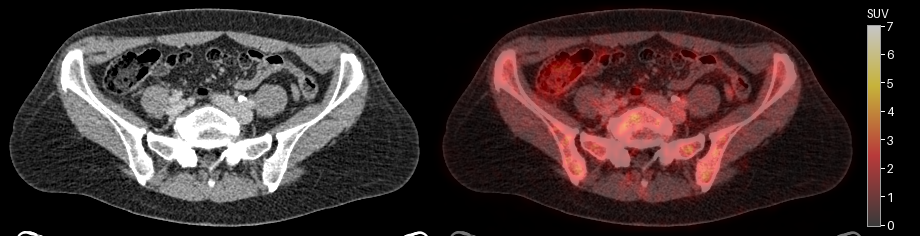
PET/CT with FDG, transverse slice; CT on the left, PET fused with CT on the right.
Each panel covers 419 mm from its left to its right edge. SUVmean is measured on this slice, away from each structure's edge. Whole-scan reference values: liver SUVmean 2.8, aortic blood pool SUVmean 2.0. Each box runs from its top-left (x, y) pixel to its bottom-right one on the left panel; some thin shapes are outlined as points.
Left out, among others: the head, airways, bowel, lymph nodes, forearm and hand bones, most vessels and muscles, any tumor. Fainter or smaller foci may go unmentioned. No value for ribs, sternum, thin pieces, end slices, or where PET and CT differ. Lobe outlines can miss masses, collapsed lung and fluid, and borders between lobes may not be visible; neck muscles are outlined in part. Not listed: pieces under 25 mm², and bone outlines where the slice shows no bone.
Pelvic level.
The left iliac artery is at (238, 95) to (252, 107). Right iliac artery at (169, 91) to (182, 102). The left iliac vein is at (213, 94) to (252, 124), mean SUV 1.8, below the liver. Right iliac vein: (167, 100) to (185, 114). The left paraspinal muscles are at (215, 171) to (259, 199), mean SUV 0.7. Right paraspinal muscles (157, 168) to (205, 199): mean SUV 0.9. Right gluteus maximus at (120, 166) to (128, 174). Left gluteus medius outline (361, 86) (365, 91) (362, 110) (353, 124) (305, 162) (292, 167) (290, 158) (306, 132) (325, 120): mean SUV 0.9. The right gluteus medius is at outline (69, 92) (108, 121) (122, 141) (126, 159) (116, 156) (76, 127) (61, 102) (61, 97), mean SUV 1.0. Left psoas muscle (252, 86) to (285, 114): mean SUV 1.1. Left iliacus muscle outline (335, 71) (336, 88) (325, 107) (308, 119) (281, 128) (281, 121) (324, 96): mean SUV 1.0. Right psoas muscle, (141, 86) to (168, 114), mean SUV 1.3. Right iliacus muscle: outline (93, 86) (116, 103) (139, 115) (142, 124) (130, 122) (110, 110) (96, 96). The left iliac bone is at outline (341, 52) (353, 54) (359, 61) (362, 72) (359, 87) (302, 132) (289, 151) (279, 184) (269, 191) (263, 181) (263, 168) (277, 150) (278, 132) (303, 125) (326, 108) (340, 77), mean SUV 2.3. The right iliac bone is at outline (75, 48) (82, 49) (83, 73) (94, 96) (118, 117) (143, 129) (140, 144) (152, 166) (152, 176) (145, 184) (138, 181) (130, 167) (126, 145) (115, 126) (71, 88) (64, 90) (61, 84) (63, 60), mean SUV 2.3. Sacrum (147, 132) to (271, 162): mean SUV 2.2. Vertebra, (178, 108) to (239, 136) and (183, 161) to (196, 165), mean SUV 2.8.